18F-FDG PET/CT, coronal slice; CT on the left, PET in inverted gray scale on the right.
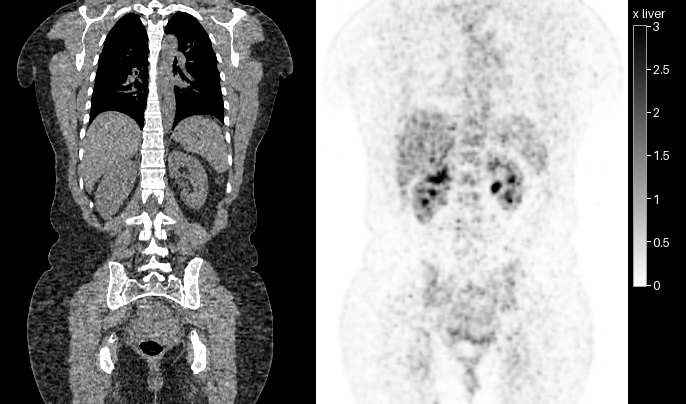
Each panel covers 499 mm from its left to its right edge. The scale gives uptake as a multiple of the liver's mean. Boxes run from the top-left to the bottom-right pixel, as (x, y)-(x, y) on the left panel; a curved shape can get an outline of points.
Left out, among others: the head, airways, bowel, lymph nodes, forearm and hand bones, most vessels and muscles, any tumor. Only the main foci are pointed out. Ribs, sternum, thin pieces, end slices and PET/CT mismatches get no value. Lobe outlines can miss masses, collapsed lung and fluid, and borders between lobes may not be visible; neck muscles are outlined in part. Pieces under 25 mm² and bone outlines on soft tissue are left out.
The plane lies in the back part of the trunk.
The right adrenal is at (133, 151)-(137, 159). The left kidney is at (168, 151)-(207, 210), about 1.4 x liver. Right kidney, (95, 162)-(135, 220), about 1.6 x liver. Liver, (81, 113)-(139, 192), here 1.0 times the whole liver's mean away from the focus. Lower lobe of the left lung, (173, 75)-(223, 129), about 0.3 x liver. Lower lobe of the right lung, (89, 51)-(148, 128), about 0.3 x liver. Middle lobe of the right lung at (95, 70)-(118, 81). Upper lobe of the left lung, (165, 13)-(219, 80), about 0.3 x liver. Upper lobe of the right lung (97, 13)-(146, 71): about 0.3 x liver. Spleen, (173, 117)-(228, 173), about 0.7 x liver. Aorta (161, 37)-(177, 134): about 0.9 x liver. The pulmonary artery is at (175, 53)-(184, 62). The left paraspinal muscles are at (168, 237)-(187, 252) and (160, 0)-(172, 3). Right paraspinal muscles, (112, 236)-(143, 268) and (135, 0)-(149, 3), about 0.1 x liver. Left gluteus maximus, (205, 288)-(236, 403), about 0.2 x liver. Right gluteus maximus, (69, 283)-(105, 403), about 0.2 x liver. Left gluteus medius (200, 262)-(219, 305): about 0.2 x liver. Right gluteus medius (94, 263)-(109, 302): about 0.2 x liver. Left psoas muscle, (166, 187)-(181, 217), about 0.1 x liver. Right psoas muscle, (127, 190)-(139, 216), about 0.2 x liver. The left iliac bone is at (183, 256)-(203, 308), about 0.7 x liver. Left pelvic bone, (190, 329)-(205, 374), about 0.7 x liver. Right iliac bone, (107, 262)-(126, 309), about 0.8 x liver. The right pelvic bone is at (100, 334)-(114, 372), about 0.7 x liver. Sacrum (122, 274)-(184, 305) and (143, 272)-(152, 282) and (154, 272)-(164, 280): about 0.7 x liver. Left scapula outline (233, 9) (240, 9) (244, 12) (242, 17) (232, 26) (232, 49) (237, 53) (236, 66) (233, 66) (231, 60) (231, 37) (229, 31) (213, 19) (218, 22) (228, 22) (232, 18): about 0.3 x liver. The right scapula is at outline (80, 6) (85, 7) (86, 15) (91, 19) (98, 18) (106, 9) (106, 12) (103, 17) (91, 22) (84, 32) (82, 38) (84, 52) (81, 66) (78, 69) (76, 56) (82, 50) (82, 35) (86, 25) (79, 12), about 0.4 x liver. Vertebrae (parts of 17 levels) (148, 0)-(162, 8) and (134, 4)-(151, 14) and (158, 4)-(174, 14) and (147, 20)-(162, 34) and (148, 35)-(161, 47) and (149, 48)-(158, 59) and (149, 60)-(156, 71) and (150, 72)-(154, 77) and (149, 86)-(156, 99) and (145, 101)-(159, 113) and (143, 116)-(161, 129) and (141, 132)-(162, 147) and (141, 149)-(163, 167) and (141, 170)-(164, 188) and (141, 190)-(162, 202) and outline (143, 212) (150, 222) (147, 239) (145, 239) (145, 228) (142, 223) (129, 223) (127, 221) (131, 218) (139, 217) and (155, 212)-(170, 238) and (161, 230)-(165, 239) and (139, 231)-(142, 239) and (141, 239)-(164, 255) and (166, 249)-(168, 255) and (138, 256)-(168, 271): about 0.9 x liver. The right ribs are at (113, 7)-(129, 18) and (141, 19)-(146, 24) and (99, 35)-(104, 44) and (93, 56)-(97, 63) and (90, 72)-(93, 81) and (87, 88)-(91, 94) and (85, 101)-(89, 109) and (83, 114)-(88, 123) and (80, 129)-(83, 138) and (79, 149)-(81, 159) and (80, 179)-(81, 188). Left ribs at outline (178, 4) (194, 10) (198, 13) (201, 19) (195, 17) (187, 11) (179, 11) (178, 9) (175, 9) (175, 6) (177, 6) and (163, 19)-(166, 24) and (209, 35)-(215, 43) and (216, 54)-(220, 62) and (220, 73)-(224, 80) and (221, 88)-(225, 94) and (224, 101)-(228, 109) and (224, 116)-(228, 125) and (226, 133)-(229, 142) and (229, 155)-(231, 164) and (227, 183)-(229, 192).
Increased uptake in or close to the left kidney lies at (175, 182)-(184, 192), (189, 192)-(195, 202) and (191, 176)-(198, 182); brightest of these: peak above the display maximum of 3 x liver. On PET there is increased uptake at (105, 199)-(112, 205), (110, 167)-(132, 183) and (111, 189)-(120, 195), in or next to the right kidney (highest among them: peak above the display maximum of 3 x liver).
Focal uptake over the liver, at (114, 158)-(117, 161): up to 2.3 x liver.